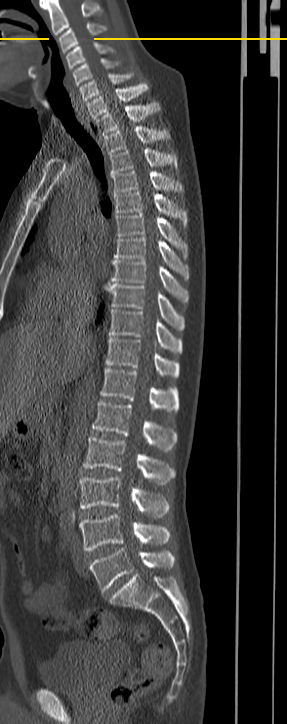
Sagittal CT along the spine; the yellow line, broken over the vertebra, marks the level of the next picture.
The line crosses the C3 vertebral body.
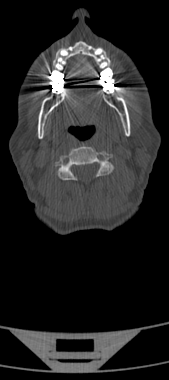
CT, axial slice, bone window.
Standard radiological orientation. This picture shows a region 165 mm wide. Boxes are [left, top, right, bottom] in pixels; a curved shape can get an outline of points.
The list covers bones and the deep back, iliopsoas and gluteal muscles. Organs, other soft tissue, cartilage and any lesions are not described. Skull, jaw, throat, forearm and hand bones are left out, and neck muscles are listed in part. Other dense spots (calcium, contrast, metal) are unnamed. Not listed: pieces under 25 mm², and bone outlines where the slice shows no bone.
| Structure | Location |
|---|---|
| C3 | [56, 147, 113, 180] |